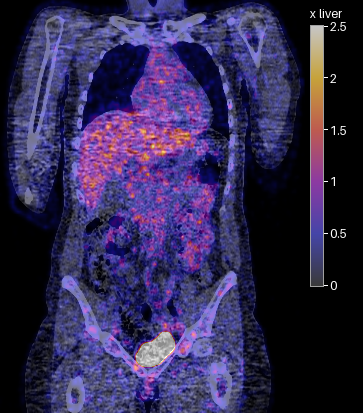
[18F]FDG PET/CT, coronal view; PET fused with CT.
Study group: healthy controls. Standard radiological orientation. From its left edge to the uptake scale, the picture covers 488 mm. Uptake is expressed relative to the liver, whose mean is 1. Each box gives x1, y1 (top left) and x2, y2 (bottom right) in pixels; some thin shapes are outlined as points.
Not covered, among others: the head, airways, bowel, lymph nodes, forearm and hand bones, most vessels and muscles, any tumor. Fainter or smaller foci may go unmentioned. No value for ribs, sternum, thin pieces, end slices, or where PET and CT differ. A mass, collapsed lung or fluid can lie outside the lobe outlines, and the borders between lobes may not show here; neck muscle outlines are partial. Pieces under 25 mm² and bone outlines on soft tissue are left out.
The plane lies in the front part of the trunk.
Urinary bladder x1=141 y1=350 x2=164 y2=364: peak over 2.5 x liver, where the scale ends. The gallbladder is at x1=101 y1=193 x2=121 y2=216, mean uptake 0.1 times the liver's. The liver is at x1=77 y1=111 x2=195 y2=223, mean uptake on this slice 1.0 times the whole liver's mean. The left lower lobe is at x1=215 y1=129 x2=228 y2=140. The right lower lobe is at outline 99,111 104,112 100,113 90,122 86,123 82,128 82,122 84,121 84,117 87,117 89,114 97,114. The right middle lobe is at x1=84 y1=79 x2=137 y2=116, mean uptake 0.3 times the liver's. Left upper lobe outline 183,42 184,44 198,45 205,50 216,67 227,105 228,129 211,128 215,118 212,104 197,79 185,68 173,49 175,45: mean uptake 0.2 times the liver's. Right upper lobe, x1=93 y1=44 x2=148 y2=80, mean uptake 0.2 times the liver's. Pancreas x1=128 y1=183 x2=148 y2=207 and x1=173 y1=170 x2=186 y2=188: mean uptake 0.6 times the liver's. Stomach, x1=178 y1=138 x2=206 y2=169, mean uptake 0.6 times the liver's. Left thyroid lobe at x1=153 y1=0 x2=163 y2=12. Right thyroid lobe: x1=144 y1=0 x2=152 y2=11. Myocardium outline 176,82 192,83 206,92 210,103 211,115 203,128 184,128 174,121 167,102 167,95 177,105 177,110 184,122 197,126 204,122 207,116 207,105 201,92 196,88 179,90 176,87: mean uptake 0.5 times the liver's. Right atrium x1=131 y1=75 x2=158 y2=116: mean uptake 0.8 times the liver's. The left ventricle is at x1=167 y1=85 x2=206 y2=125, mean uptake 0.8 times the liver's. The right ventricle is at x1=150 y1=95 x2=178 y2=126, mean uptake 0.9 times the liver's. Aorta x1=145 y1=51 x2=170 y2=91 and x1=152 y1=182 x2=166 y2=247: mean uptake 0.9 times the liver's. Left iliac artery at x1=178 y1=310 x2=182 y2=318. Right common iliac artery: x1=146 y1=246 x2=155 y2=258. Right external iliac artery: x1=113 y1=315 x2=116 y2=320. Left external iliac vein: x1=176 y1=318 x2=183 y2=331. The right external iliac or femoral vein is at x1=113 y1=324 x2=116 y2=331. Pulmonary artery, x1=167 y1=62 x2=182 y2=78, mean uptake 0.9 times the liver's. Left gluteus medius x1=221 y1=287 x2=239 y2=345: mean uptake 0.3 times the liver's. Right gluteus medius, x1=54 y1=300 x2=69 y2=342, mean uptake 0.2 times the liver's. Left gluteus minimus x1=214 y1=297 x2=227 y2=346: mean uptake 0.2 times the liver's. Right gluteus minimus, x1=68 y1=294 x2=81 y2=331, mean uptake 0.3 times the liver's. Left iliopsoas, x1=181 y1=278 x2=222 y2=326, mean uptake 0.3 times the liver's. Right iliopsoas x1=80 y1=286 x2=114 y2=331 and x1=84 y1=353 x2=95 y2=371: mean uptake 0.3 times the liver's. Left hip bone outline 230,271 234,272 236,279 233,285 220,297 208,336 198,336 185,356 174,355 158,377 150,377 148,375 149,369 158,365 174,349 184,331 199,320 221,281: mean uptake 0.7 times the liver's. Right hip bone outline 65,275 72,277 73,282 83,294 95,318 98,329 107,332 115,340 119,341 119,345 129,356 133,357 138,365 145,369 147,374 139,377 121,356 106,352 101,341 88,333 85,329 85,318 78,300 72,292 62,286 62,280: mean uptake 0.6 times the liver's. Left clavicle, x1=162 y1=13 x2=204 y2=40, mean uptake 0.4 times the liver's. Right clavicle x1=110 y1=16 x2=144 y2=39: mean uptake 0.3 times the liver's. The left femur is at x1=209 y1=357 x2=231 y2=408 and x1=192 y1=338 x2=211 y2=356, mean uptake 0.5 times the liver's. The right femur is at x1=66 y1=376 x2=84 y2=412, mean uptake 0.3 times the liver's. Left humerus, x1=239 y1=12 x2=266 y2=68, mean uptake 0.3 times the liver's. Right humerus, outline 56,15 62,18 62,30 56,48 53,71 39,131 31,156 28,159 27,133 40,67 46,49 45,23 51,16 and x1=24 y1=187 x2=31 y2=203, mean uptake 0.2 times the liver's. The left scapula is at x1=227 y1=18 x2=234 y2=24. The sternum is at x1=140 y1=35 x2=146 y2=43. Right ribs at x1=101 y1=51 x2=104 y2=58 and x1=89 y1=73 x2=92 y2=81 and x1=82 y1=91 x2=86 y2=100 and x1=78 y1=105 x2=83 y2=113 and x1=77 y1=119 x2=81 y2=128 and x1=75 y1=138 x2=79 y2=148 and x1=73 y1=163 x2=76 y2=175 and x1=76 y1=190 x2=84 y2=201. Left ribs at x1=184 y1=34 x2=192 y2=41 and x1=206 y1=47 x2=210 y2=55 and x1=219 y1=66 x2=222 y2=74 and x1=223 y1=83 x2=227 y2=93 and x1=228 y1=100 x2=231 y2=109 and x1=228 y1=116 x2=232 y2=126 and x1=229 y1=135 x2=234 y2=145 and x1=228 y1=157 x2=232 y2=170 and x1=224 y1=183 x2=228 y2=192 and x1=221 y1=206 x2=223 y2=210.
Increased uptake in or close to the urinary bladder lies at x1=135 y1=332 x2=174 y2=365; peak over 2.5 x liver, where the scale ends. The bladder's uptake reaches beyond its CT outline.